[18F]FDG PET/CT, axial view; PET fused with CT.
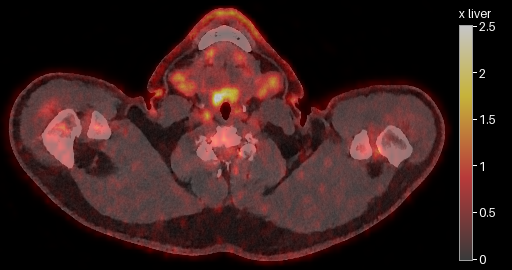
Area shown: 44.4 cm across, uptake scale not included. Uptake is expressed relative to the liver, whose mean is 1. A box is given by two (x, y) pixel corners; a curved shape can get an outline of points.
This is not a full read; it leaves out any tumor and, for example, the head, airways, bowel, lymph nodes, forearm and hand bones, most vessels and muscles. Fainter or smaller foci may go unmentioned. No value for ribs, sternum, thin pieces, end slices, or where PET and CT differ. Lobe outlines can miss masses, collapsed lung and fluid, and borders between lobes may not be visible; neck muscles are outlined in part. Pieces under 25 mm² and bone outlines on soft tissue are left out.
Level of the middle cervical spine.
Structures:
Left clavicle: (344, 130)-(372, 158); mean uptake 0.6 times the liver's
Right clavicle: (87, 112)-(114, 138); mean uptake 0.6 times the liver's
Left scapula: (378, 127)-(415, 172); mean uptake 0.3 times the liver's
Right scapula: (40, 108)-(79, 170); mean uptake 0.6 times the liver's
Cervical vertebrae (parts of two levels): (212, 127)-(238, 147) and (249, 136)-(257, 141) and (195, 138)-(203, 143) and (196, 144)-(212, 160) and (239, 144)-(255, 160) and (196, 153)-(203, 158) and (224, 161)-(231, 173); mean uptake 0.9 times the liver's
Focal uptake at the level of the middle of the neck, near the midline, in front of the spine, at (212, 88)-(237, 105): peak over 2.5 x liver, where the scale ends. Focal uptake at the level of the middle of the neck, over 4 cm in front of the spine, near the midline, at (216, 11)-(234, 14): peak uptake 1.6 times the liver's mean.